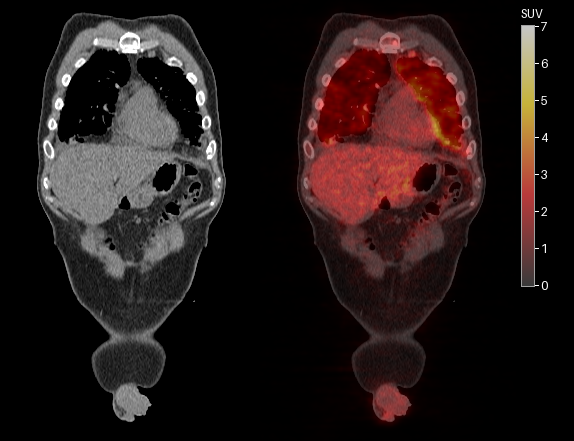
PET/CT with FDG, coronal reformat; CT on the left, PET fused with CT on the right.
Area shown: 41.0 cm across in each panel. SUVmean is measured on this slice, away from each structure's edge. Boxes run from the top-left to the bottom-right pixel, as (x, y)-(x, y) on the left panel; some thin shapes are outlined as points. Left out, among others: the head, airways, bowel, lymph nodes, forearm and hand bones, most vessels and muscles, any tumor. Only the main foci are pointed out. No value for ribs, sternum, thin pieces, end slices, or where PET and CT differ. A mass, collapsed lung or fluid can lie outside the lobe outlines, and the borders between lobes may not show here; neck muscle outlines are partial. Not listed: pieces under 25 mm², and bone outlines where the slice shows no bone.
The plane lies in the front part of the trunk.
| Structure | Location | Uptake |
|---|---|---|
| liver | (50, 144)-(174, 222) | SUVmean about 2.1 |
| right upper lobe | (72, 51)-(129, 82) | SUVmean about 1.6 |
| stomach | (128, 160)-(180, 207) | SUVmean about 1.3 |
| myocardium | (152, 113)-(177, 143) | peak SUV 4.4 in this picture |
| left ventricle | (160, 122)-(173, 138) | - |
| right ventricle | (119, 88)-(163, 147) | SUVmean about 1.5 |
| sternum | (118, 32)-(140, 52) | - |
| right ribs | (76, 58)-(85, 67) and (62, 75)-(70, 85) and (55, 99)-(63, 110) and (48, 120)-(56, 128) and (43, 141)-(53, 157) and (43, 178)-(47, 187) | - |
| left ribs | (168, 58)-(180, 65) and (186, 73)-(195, 83) and (195, 92)-(202, 106) and (202, 116)-(209, 128) and (207, 141)-(214, 159) | - |
There is a focus of increased uptake in the chest, left of the midline (peak SUV 3.5 in this picture), at (136, 64)-(143, 72). Focal uptake in the left lung field, at (158, 84)-(169, 89): peak SUV 3.4 in this picture. Focal uptake in the left lung field, at (150, 77)-(158, 82): peak SUV 3.2 in this picture.